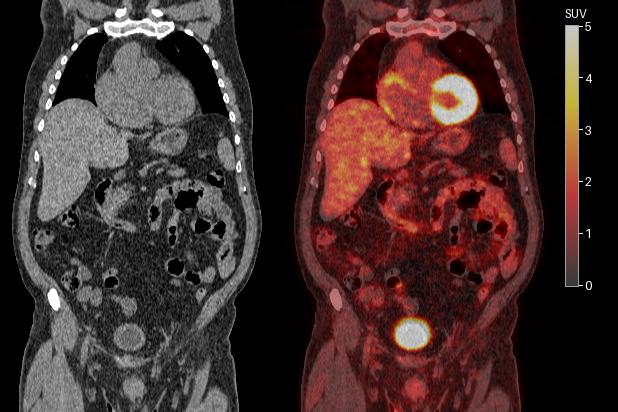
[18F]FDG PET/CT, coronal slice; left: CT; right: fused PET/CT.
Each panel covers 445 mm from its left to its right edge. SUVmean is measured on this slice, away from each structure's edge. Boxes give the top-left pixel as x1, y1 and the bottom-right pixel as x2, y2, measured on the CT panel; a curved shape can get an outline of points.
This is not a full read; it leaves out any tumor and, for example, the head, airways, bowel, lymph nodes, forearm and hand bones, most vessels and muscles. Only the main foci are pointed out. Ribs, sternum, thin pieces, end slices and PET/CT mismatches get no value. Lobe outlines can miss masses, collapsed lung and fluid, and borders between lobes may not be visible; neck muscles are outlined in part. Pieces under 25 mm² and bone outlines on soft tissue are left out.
The plane lies in the middle of the trunk.
[{"structure": "urinary bladder", "location": "x1=114 y1=324 x2=143 y2=347", "uptake": "peak above SUV 5, the top of the scale"}, {"structure": "liver", "location": "x1=37 y1=99 x2=129 y2=220 and x1=143 y1=133 x2=148 y2=136", "uptake": "SUVmean 2.0"}, {"structure": "left lower lobe", "location": "x1=222 y1=112 x2=227 y2=117"}, {"structure": "right middle lobe", "location": "x1=53 y1=69 x2=95 y2=104", "uptake": "SUVmean 0.5"}, {"structure": "left upper lobe", "location": "x1=156 y1=32 x2=225 y2=113", "uptake": "SUVmean 0.4"}, {"structure": "right upper lobe", "location": "x1=64 y1=34 x2=106 y2=72", "uptake": "SUVmean 0.5"}, {"structure": "pancreas", "location": "x1=110 y1=185 x2=128 y2=207 and x1=167 y1=165 x2=184 y2=177", "uptake": "SUVmean 1.3"}, {"structure": "spleen", "location": "x1=217 y1=131 x2=234 y2=169", "uptake": "SUVmean 1.3"}, {"structure": "stomach", "location": "x1=149 y1=127 x2=187 y2=154", "uptake": "SUVmean 1.4"}, {"structure": "myocardium", "location": "outline 170,75 181,77 188,82 195,97 195,109 189,117 179,123 157,123 149,119 144,105 161,118 175,118 188,108 188,97 179,83 172,81 171,83 165,83 161,87 153,85 152,82 155,79 169,77", "uptake": "above SUV 5, the top of the scale"}, {"structure": "right atrium", "location": "x1=95 y1=73 x2=143 y2=126", "uptake": "SUVmean 1.8"}, {"structure": "left ventricle", "location": "x1=142 y1=82 x2=187 y2=117", "uptake": "SUVmean 4.2"}, {"structure": "aorta", "location": "x1=114 y1=41 x2=147 y2=96", "uptake": "SUVmean 1.5"}, {"structure": "right external iliac or femoral artery", "location": "x1=80 y1=330 x2=89 y2=364"}, {"structure": "right femoral vein", "location": "x1=90 y1=346 x2=92 y2=353"}, {"structure": "inferior vena cava", "location": "x1=118 y1=125 x2=131 y2=138"}, {"structure": "portal and splenic vein", "location": "x1=156 y1=167 x2=164 y2=173"}, {"structure": "pulmonary artery", "location": "x1=139 y1=58 x2=158 y2=76", "uptake": "SUVmean 1.5"}, {"structure": "right iliopsoas", "location": "x1=59 y1=305 x2=78 y2=349", "uptake": "SUVmean 0.8"}, {"structure": "right ilium", "location": "x1=47 y1=287 x2=59 y2=310", "uptake": "SUVmean 1.0"}, {"structure": "left clavicle", "location": "x1=152 y1=9 x2=161 y2=18"}, {"structure": "right clavicle", "location": "x1=116 y1=7 x2=125 y2=20"}, {"structure": "sternum", "location": "x1=119 y1=19 x2=155 y2=35"}, {"structure": "right ribs", "location": "x1=104 y1=22 x2=111 y2=31 and x1=87 y1=28 x2=95 y2=35 and x1=72 y1=43 x2=76 y2=50 and x1=61 y1=56 x2=65 y2=63 and x1=55 y1=71 x2=59 y2=78 and x1=49 y1=84 x2=54 y2=93 and x1=46 y1=99 x2=50 y2=108 and x1=38 y1=120 x2=42 y2=130 and x1=34 y1=150 x2=37 y2=160 and x1=29 y1=176 x2=31 y2=183"}, {"structure": "left ribs", "location": "x1=164 y1=22 x2=173 y2=35 and x1=185 y1=30 x2=191 y2=35 and x1=203 y1=45 x2=207 y2=51 and x1=212 y1=60 x2=216 y2=68 and x1=218 y1=79 x2=223 y2=87 and x1=224 y1=94 x2=227 y2=102 and x1=229 y1=112 x2=234 y2=121 and x1=235 y1=135 x2=238 y2=143 and x1=237 y1=161 x2=240 y2=171"}]